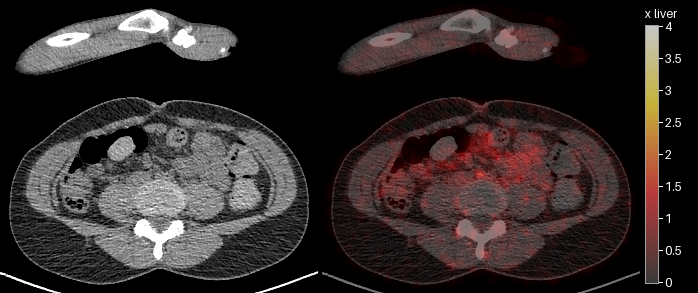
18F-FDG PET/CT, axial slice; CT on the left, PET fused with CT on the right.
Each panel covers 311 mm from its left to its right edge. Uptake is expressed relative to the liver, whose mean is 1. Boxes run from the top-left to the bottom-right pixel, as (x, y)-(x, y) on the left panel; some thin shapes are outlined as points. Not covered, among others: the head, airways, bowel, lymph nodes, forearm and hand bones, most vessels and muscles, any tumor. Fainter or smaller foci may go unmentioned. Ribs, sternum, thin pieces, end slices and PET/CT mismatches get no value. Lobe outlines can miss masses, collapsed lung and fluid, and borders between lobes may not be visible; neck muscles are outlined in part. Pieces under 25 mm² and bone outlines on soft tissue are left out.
Abdomen.
| Structure | Location | Uptake |
|---|---|---|
| left common iliac artery | (165, 172)-(173, 178) | - |
| right common iliac artery | (156, 172)-(162, 177) | - |
| left deep back muscles | (165, 229)-(218, 266) | mean uptake 0.3 times the liver's |
| right deep back muscles | (99, 230)-(152, 266) | mean uptake 0.2 times the liver's |
| left psoas | (185, 182)-(221, 217) | mean uptake 0.3 times the liver's |
| right psoas | (99, 181)-(135, 218) | mean uptake 0.2 times the liver's |
| vertebrae (parts of two levels) | (136, 219)-(147, 234) and (173, 221)-(181, 231) and outline (145, 225) (149, 225) (150, 229) (159, 235) (171, 225) (178, 230) (178, 234) (162, 242) (159, 258) (154, 255) (156, 242) (145, 235) (140, 235) (139, 232) | - |